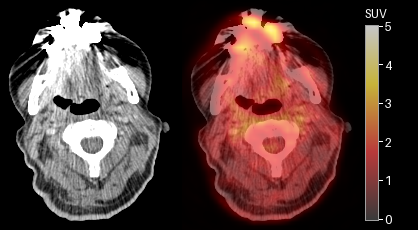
18F-FDG PET/CT, axial view; left: CT; right: fused PET/CT.
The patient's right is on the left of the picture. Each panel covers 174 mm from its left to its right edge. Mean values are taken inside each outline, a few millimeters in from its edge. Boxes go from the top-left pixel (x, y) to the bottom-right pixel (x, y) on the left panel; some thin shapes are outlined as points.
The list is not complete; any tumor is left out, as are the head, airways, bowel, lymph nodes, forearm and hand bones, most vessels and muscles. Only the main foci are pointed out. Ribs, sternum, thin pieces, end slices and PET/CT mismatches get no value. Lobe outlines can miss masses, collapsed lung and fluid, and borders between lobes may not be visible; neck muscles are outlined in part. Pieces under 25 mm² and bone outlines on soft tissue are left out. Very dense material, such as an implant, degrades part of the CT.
Level of the upper cervical spine.
Structures:
Cervical vertebrae (parts of two levels): (68, 121) to (115, 175) and (64, 127) to (69, 141); SUVmean about 1.8